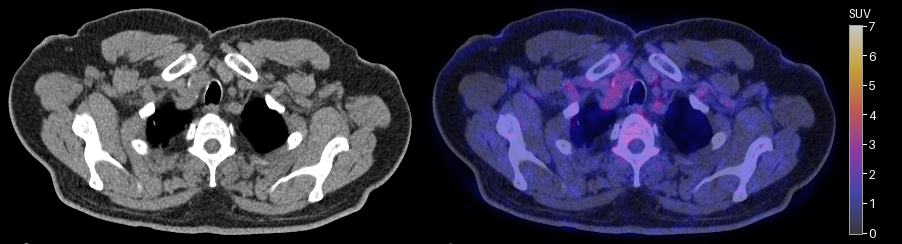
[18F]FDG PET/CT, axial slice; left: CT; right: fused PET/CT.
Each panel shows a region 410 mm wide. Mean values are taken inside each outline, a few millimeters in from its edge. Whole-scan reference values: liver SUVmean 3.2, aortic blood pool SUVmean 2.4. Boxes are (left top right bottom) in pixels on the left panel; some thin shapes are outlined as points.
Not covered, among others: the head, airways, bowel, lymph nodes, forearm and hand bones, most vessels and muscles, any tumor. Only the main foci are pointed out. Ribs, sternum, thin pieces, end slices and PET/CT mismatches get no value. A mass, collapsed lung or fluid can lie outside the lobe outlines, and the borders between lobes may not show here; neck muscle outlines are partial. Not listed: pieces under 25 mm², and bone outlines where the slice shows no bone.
The slice passes through the thoracic inlet.
Left upper lobe, (242 101 285 150), SUVmean 0.8, well below the liver. Right upper lobe: (148 105 185 144). The left thyroid lobe is at (216 64 232 82). Left deep back muscles (219 157 248 184): SUVmean 1.2. The right deep back muscles are at (174 156 207 183), SUVmean 1.2. Left clavicle, (226 54 258 80), SUVmean 1.4. Right clavicle (160 54 195 80): SUVmean 1.4. The left scapula is at outline 336,136 344,137 348,148 333,157 330,171 321,185 321,198 309,199 315,181 308,174 295,175 278,183 273,190 270,188 279,179 313,165, SUVmean 1.5. Right scapula, outline 84,113 93,118 102,147 117,163 100,161 97,164 101,189 89,183 91,174 84,157 86,143 72,127 76,117, SUVmean 1.4. Vertebrae (parts of two levels) (199 114 218 124) and outline 211,119 225,125 230,136 228,144 235,148 216,164 213,186 208,164 188,150 194,144 199,125 203,122 208,125: SUVmean 2.0. The right ribs are at (140 104 153 118) and (186 125 194 138) and (132 141 147 153). The left ribs are at (266 96 284 112) and (288 133 301 149).